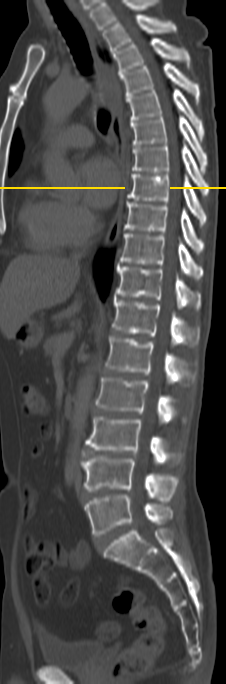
The yellow line on this side view shows where the following axial slice lies.
The line runs through the body of T8.
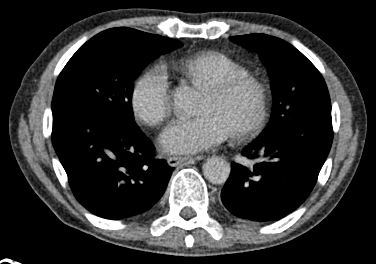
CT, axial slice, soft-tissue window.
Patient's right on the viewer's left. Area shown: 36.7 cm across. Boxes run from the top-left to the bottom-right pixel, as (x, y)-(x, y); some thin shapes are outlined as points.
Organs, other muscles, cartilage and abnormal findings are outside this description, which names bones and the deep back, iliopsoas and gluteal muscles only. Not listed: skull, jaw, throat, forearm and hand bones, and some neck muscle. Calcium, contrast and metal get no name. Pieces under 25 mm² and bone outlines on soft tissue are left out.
Part of T7: (186, 235)-(192, 246). T8 vertebra at (150, 170)-(222, 238). Left 5th rib at (294, 42)-(325, 73). Left 6th rib at (332, 104)-(339, 132). Left 7th rib at (318, 159)-(329, 184). The left 8th rib is at outline (300, 210) (302, 212) (299, 217) (285, 229) (279, 232) (261, 232) (261, 228) (282, 221). The right 5th rib is at (55, 39)-(83, 75). The right 6th rib is at (44, 110)-(51, 137). The right 7th rib is at (53, 161)-(66, 187). Right 8th rib: (87, 215)-(125, 229). Sternum: (176, 21)-(207, 37). Left deep back muscles at (195, 231)-(249, 247). Right deep back muscles at (133, 228)-(183, 246).